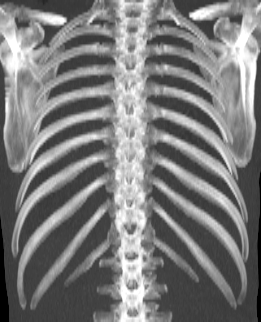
CT, coronal projection of the back half of the rib cage (maximum intensity).
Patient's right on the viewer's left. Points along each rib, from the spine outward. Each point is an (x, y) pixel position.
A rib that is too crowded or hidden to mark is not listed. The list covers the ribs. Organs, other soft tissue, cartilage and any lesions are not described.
Left 1st rib: (164, 5)
Right 2nd rib: (83, 14) (61, 31)
Left 2nd rib: (162, 18) (203, 36)
Right 3rd rib: (103, 30) (60, 42)
Left 3rd rib: (162, 30) (182, 34)
Right 4th rib: (101, 50) (81, 50)
Left 4th rib: (160, 48) (181, 51)
Right 5th rib: (101, 70) (80, 72) (59, 80)
Left 5th rib: (159, 69) (180, 72) (201, 82)
Right 6th rib: (100, 91) (79, 93) (58, 101)
Left 6th rib: (159, 90) (179, 94) (200, 102)
Right 7th rib: (100, 113) (80, 118) (59, 125)
Left 7th rib: (159, 112) (180, 119) (201, 131)
Right 8th rib: (101, 133) (80, 140) (59, 151)
Left 8th rib: (159, 135) (180, 144) (201, 158)
Right 9th rib: (101, 155) (80, 166) (59, 179)
Left 9th rib: (159, 159) (180, 173) (200, 186)
Right 10th rib: (100, 182) (80, 198) (60, 215)
Left 10th rib: (159, 184) (180, 201) (201, 217)
Right 11th rib: (101, 211) (81, 234) (62, 261)
Left 11th rib: (159, 210) (181, 233) (204, 260)
Right 12th rib: (103, 247) (83, 266)
Left 12th rib: (161, 245) (183, 264)